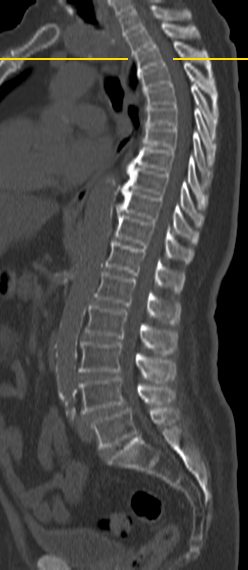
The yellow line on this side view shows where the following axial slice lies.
The line crosses the T3 vertebral body.
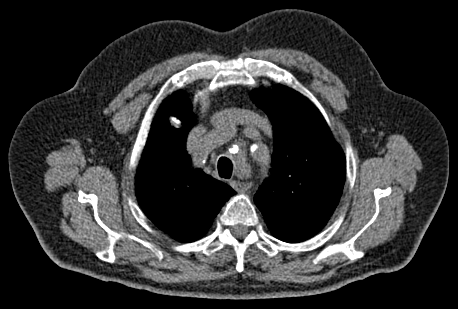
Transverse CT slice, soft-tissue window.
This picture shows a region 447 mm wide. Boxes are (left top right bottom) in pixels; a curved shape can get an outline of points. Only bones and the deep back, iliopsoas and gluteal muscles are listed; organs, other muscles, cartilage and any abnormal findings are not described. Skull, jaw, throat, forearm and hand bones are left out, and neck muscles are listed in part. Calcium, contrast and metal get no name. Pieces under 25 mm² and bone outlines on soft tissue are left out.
[{"structure": "T3 vertebra", "location": "(222 196 256 224) and (234 242 247 270)"}, {"structure": "part of T4", "location": "(203 230 236 253) and (257 242 276 255) and (245 231 256 243)"}, {"structure": "sternum", "location": "(209 59 252 90)"}, {"structure": "left scapula", "location": "outline 377,188 389,188 390,192 379,199 376,217 354,242 355,249 362,255 350,258 337,252 318,259 325,248 347,241 371,219 375,212 374,191"}, {"structure": "right scapula", "location": "outline 80,191 96,196 99,218 111,230 151,243 161,251 161,260 157,260 156,254 146,246 131,240 120,240 116,244 113,261 100,258 97,253 109,243 107,234 96,221 92,206 79,201"}, {"structure": "left deep back muscles", "location": "(246 248 278 270)"}, {"structure": "right deep back muscles", "location": "(200 247 235 269)"}, {"structure": "right ribs", "location": "outline 176,76 179,87 163,97 143,151 131,168 147,112 163,87 and (128 200 152 229) and (178 223 221 250)"}, {"structure": "left ribs", "location": "(286 76 327 123) and (346 148 354 186) and outline 341,217 336,229 326,239 306,249 290,249 271,244 258,229 259,225 271,237 289,244 300,244 309,242 330,229"}]